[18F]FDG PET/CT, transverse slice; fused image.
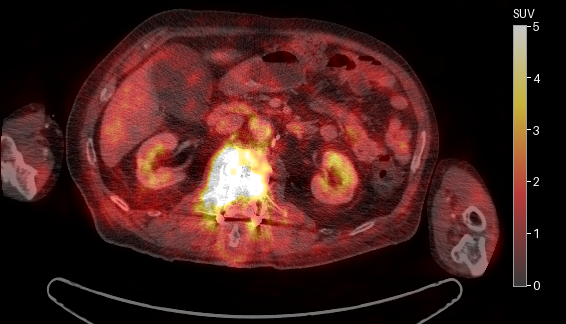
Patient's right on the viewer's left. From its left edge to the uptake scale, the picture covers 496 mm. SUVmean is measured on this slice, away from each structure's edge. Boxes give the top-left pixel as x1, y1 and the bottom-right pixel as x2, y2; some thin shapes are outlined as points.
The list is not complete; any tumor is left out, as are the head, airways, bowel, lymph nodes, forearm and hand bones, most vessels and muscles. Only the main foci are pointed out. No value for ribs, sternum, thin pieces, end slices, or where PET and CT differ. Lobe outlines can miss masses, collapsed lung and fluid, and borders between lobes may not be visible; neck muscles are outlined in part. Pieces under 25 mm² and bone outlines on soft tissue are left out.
Abdominal level.
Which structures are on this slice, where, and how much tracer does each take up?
| Structure | Location | Uptake |
|---|---|---|
| gallbladder | x1=152 y1=46 x2=208 y2=115 | SUVmean about 0.8 |
| left kidney | x1=311 y1=151 x2=357 y2=204 | SUVmean about 2.5 |
| right kidney | x1=137 y1=133 x2=187 y2=189 | SUVmean about 2.2 |
| liver | x1=100 y1=53 x2=165 y2=167 and x1=201 y1=48 x2=242 y2=64 | SUVmean about 1.6 |
| pancreas | x1=232 y1=99 x2=263 y2=113 | - |
| stomach | x1=228 y1=48 x2=303 y2=90 | SUVmean about 1.0 |
| aorta | x1=249 y1=117 x2=271 y2=141 | SUVmean about 2.4 |
| inferior vena cava | x1=217 y1=114 x2=242 y2=133 | SUVmean about 1.7 |
| left deep back muscles | x1=243 y1=216 x2=310 y2=255 | SUVmean about 1.6 |
| right deep back muscles | x1=149 y1=217 x2=227 y2=250 | SUVmean about 1.4 |
| left psoas | x1=275 y1=165 x2=283 y2=195 | - |
| right psoas | x1=203 y1=160 x2=214 y2=187 | - |
| right humerus | x1=2 y1=136 x2=35 y2=197 | SUVmean about 0.7 |
| vertebrae (parts of two levels) | outline 236,149 252,150 268,159 271,169 265,192 285,215 268,206 262,213 256,211 249,203 254,194 246,188 233,189 230,192 233,199 223,208 218,207 215,196 201,198 217,187 224,156 and x1=227 y1=203 x2=236 y2=216 and x1=244 y1=209 x2=252 y2=215 and x1=231 y1=232 x2=237 y2=246 | overlapped by the focus |
| right ribs | x1=101 y1=89 x2=110 y2=99 and x1=87 y1=139 x2=95 y2=163 and x1=112 y1=196 x2=127 y2=209 and x1=149 y1=212 x2=159 y2=215 | - |
| left ribs | x1=411 y1=134 x2=424 y2=169 and x1=350 y1=221 x2=373 y2=234 | - |
Increased uptake at the edge of the spine covers x1=202 y1=146 x2=264 y2=214 (peak over SUV 5, where the scale ends).